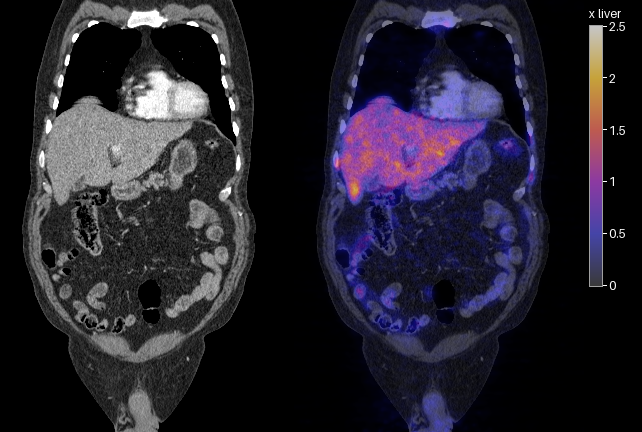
[18F]FDG PET/CT, coronal reformat; CT on the left, PET fused with CT on the right.
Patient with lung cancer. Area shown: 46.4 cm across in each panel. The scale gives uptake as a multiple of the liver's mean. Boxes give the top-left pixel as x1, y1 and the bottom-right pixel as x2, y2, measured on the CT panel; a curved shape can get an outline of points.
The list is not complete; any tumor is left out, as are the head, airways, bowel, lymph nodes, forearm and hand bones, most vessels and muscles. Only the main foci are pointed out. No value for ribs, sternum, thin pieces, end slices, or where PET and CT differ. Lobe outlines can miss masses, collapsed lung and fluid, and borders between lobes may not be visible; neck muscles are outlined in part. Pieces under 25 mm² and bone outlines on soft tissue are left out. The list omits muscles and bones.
The plane lies in the front part of the trunk.
| Structure | Location | Uptake |
|---|---|---|
| gallbladder | x1=71 y1=180 x2=83 y2=191 | mean uptake 0.6 times the liver's |
| liver | x1=45 y1=103 x2=191 y2=204 | here 1.1 times the whole liver's mean |
| right middle lobe | x1=57 y1=70 x2=119 y2=113 | mean uptake 0.1 times the liver's |
| left upper lobe | outline 176,25 198,28 208,34 214,43 219,58 219,81 229,107 229,121 234,135 232,140 223,133 216,123 211,108 211,97 205,88 197,81 187,78 178,72 173,62 162,54 152,41 151,32 | mean uptake 0.1 times the liver's |
| right upper lobe | x1=67 y1=23 x2=140 y2=76 | mean uptake 0.1 times the liver's |
| pancreas | x1=143 y1=173 x2=163 y2=189 | mean uptake 0.4 times the liver's |
| stomach | x1=168 y1=139 x2=196 y2=190 and x1=111 y1=180 x2=142 y2=199 | mean uptake 0.4 times the liver's |
| myocardium | x1=166 y1=79 x2=208 y2=119 | mean uptake 0.3 times the liver's |
| right atrium | x1=120 y1=79 x2=138 y2=115 | - |
| left ventricle | x1=176 y1=85 x2=202 y2=113 | mean uptake 0.3 times the liver's |
| right ventricle | x1=136 y1=69 x2=175 y2=121 | mean uptake 0.4 times the liver's |
| portal and splenic vein | x1=111 y1=145 x2=120 y2=156 | - |